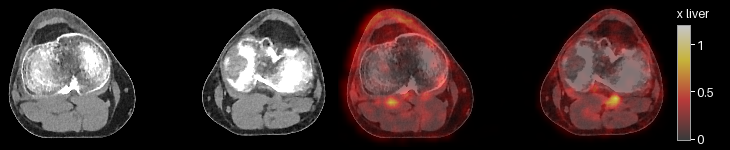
PET/CT with FDG, transverse slice; left: CT; right: fused PET/CT.
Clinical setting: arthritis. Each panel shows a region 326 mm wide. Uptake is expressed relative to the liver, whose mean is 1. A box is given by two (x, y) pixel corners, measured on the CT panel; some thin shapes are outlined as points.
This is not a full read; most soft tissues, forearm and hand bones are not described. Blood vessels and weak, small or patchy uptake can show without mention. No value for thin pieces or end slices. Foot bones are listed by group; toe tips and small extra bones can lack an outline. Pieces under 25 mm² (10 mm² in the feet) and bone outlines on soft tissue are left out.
Level of the knees.
[{"structure": "left tibia", "location": "(225, 36)-(311, 92)", "uptake": "mean uptake 0.1 times the liver's"}, {"structure": "right tibia", "location": "(21, 33)-(109, 95)", "uptake": "mean uptake 0.1 times the liver's"}]